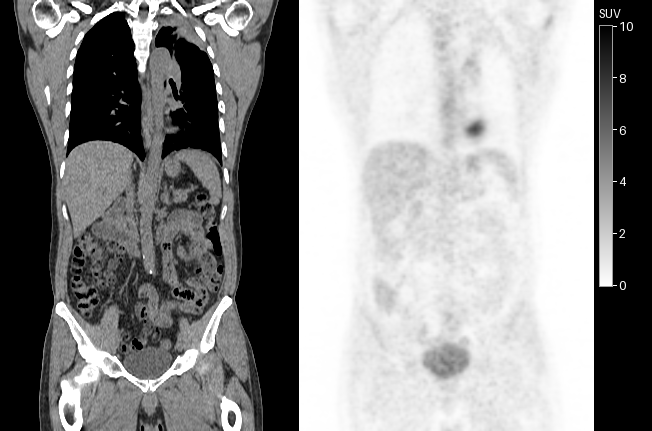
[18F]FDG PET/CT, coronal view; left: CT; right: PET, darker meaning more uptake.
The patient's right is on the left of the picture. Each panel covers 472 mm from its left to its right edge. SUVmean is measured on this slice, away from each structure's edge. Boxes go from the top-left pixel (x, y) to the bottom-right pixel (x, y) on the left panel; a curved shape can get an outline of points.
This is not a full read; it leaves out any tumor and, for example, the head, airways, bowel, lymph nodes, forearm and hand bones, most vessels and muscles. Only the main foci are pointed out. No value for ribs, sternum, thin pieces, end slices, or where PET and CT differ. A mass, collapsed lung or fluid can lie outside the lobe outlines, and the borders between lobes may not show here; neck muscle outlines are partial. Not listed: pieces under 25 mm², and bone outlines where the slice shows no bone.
The plane lies in the middle of the trunk.
Left adrenal gland at (160, 184) to (169, 203). The urinary bladder is at (123, 349) to (171, 378), peak SUV 5.5 in this picture. Liver (63, 141) to (132, 237): SUVmean about 2.0. Left lower lobe, (162, 86) to (221, 164), SUVmean about 0.7. Right lower lobe, (66, 75) to (144, 160), SUVmean about 0.5. Left upper lobe, (155, 28) to (215, 106), SUVmean about 0.3. Right upper lobe, (72, 13) to (136, 98), SUVmean about 0.4. Pancreas, (173, 189) to (186, 201), SUVmean about 1.3. Spleen (173, 150) to (221, 203): SUVmean about 1.6. Stomach (165, 159) to (179, 175): SUVmean about 2.5. The aorta is at (140, 49) to (169, 271), SUVmean about 1.5. Left iliac artery at (176, 332) to (179, 338). Right iliac artery at (117, 330) to (120, 334). Left external iliac vein at (175, 339) to (181, 349). Right external iliac vein at (115, 335) to (120, 346). Inferior vena cava at (126, 182) to (137, 248). The portal and splenic vein is at (173, 189) to (179, 192). Left gluteus medius (223, 317) to (243, 355): SUVmean about 1.1. Right gluteus medius (49, 330) to (61, 378): SUVmean about 0.9. Left gluteus minimus, (216, 313) to (231, 361), SUVmean about 1.0. Right gluteus minimus (59, 319) to (73, 361): SUVmean about 0.9. The left iliopsoas is at (179, 302) to (217, 346) and (206, 369) to (223, 400), SUVmean about 0.9. Right iliopsoas (73, 307) to (117, 351) and (84, 395) to (90, 404): SUVmean about 1.0. Left hip bone, outline (190, 349) (196, 350) (192, 366) (180, 374) (171, 374) (168, 378) (163, 379) (154, 391) (151, 391) (149, 389) (149, 380) (161, 377) (174, 363) (177, 356) (182, 356) (186, 350), SUVmean about 1.3. Left ilium outline (224, 296) (228, 296) (231, 303) (222, 311) (218, 319) (211, 348) (203, 351) (201, 343) (205, 330): SUVmean about 1.3. The right hip bone is at outline (59, 302) (65, 305) (94, 349) (107, 352) (110, 356) (115, 356) (124, 370) (132, 377) (147, 380) (148, 389) (142, 391) (140, 387) (125, 376) (109, 376) (96, 364) (86, 361) (77, 348) (76, 339) (68, 322) (55, 312) (55, 305), SUVmean about 1.2. Left clavicle (193, 0) to (220, 14): SUVmean about 0.5. The right clavicle is at (72, 2) to (90, 12), SUVmean about 0.6. Left femur, (221, 395) to (240, 430), SUVmean about 0.5. The right femur is at (59, 364) to (98, 430), SUVmean about 0.8. Left humerus, (224, 0) to (251, 31), SUVmean about 0.5. Right humerus, (32, 0) to (61, 29), SUVmean about 0.5. Left scapula (205, 11) to (237, 36) and (221, 0) to (232, 3): SUVmean about 1.2. Right scapula outline (73, 7) (78, 13) (78, 20) (66, 21) (57, 35) (48, 36) (46, 30) (57, 24) (63, 13) (68, 13) and (44, 86) to (49, 102): SUVmean about 1.4. The vertebrae (parts of five levels) are at (130, 0) to (141, 6) and (146, 0) to (167, 6) and (118, 2) to (136, 16) and (144, 7) to (157, 23) and (132, 22) to (151, 38) and (135, 39) to (148, 53) and (135, 54) to (148, 68), SUVmean about 2.1. The right ribs are at outline (114, 4) (117, 4) (120, 7) (120, 10) (112, 10) (111, 12) (108, 12) (98, 20) (91, 23) (93, 17) (97, 13) (106, 11) and (127, 19) to (131, 27) and (76, 32) to (83, 44) and (70, 49) to (76, 59) and (67, 66) to (72, 78) and (67, 84) to (71, 95) and (65, 103) to (69, 117) and (65, 129) to (67, 143) and (60, 163) to (64, 177) and (62, 204) to (66, 218). The left ribs are at (171, 0) to (184, 14) and (161, 7) to (170, 14) and (153, 21) to (156, 29) and (194, 28) to (204, 40) and (207, 47) to (212, 57) and (213, 64) to (218, 76) and (216, 82) to (221, 95) and (218, 101) to (223, 111) and (219, 118) to (223, 132) and (222, 142) to (226, 156) and (224, 169) to (228, 181) and (221, 206) to (226, 216).
Focal uptake in the chest, left of the midline, next to the aorta, at (171, 62) to (173, 65): peak SUV 2.9 in this picture.